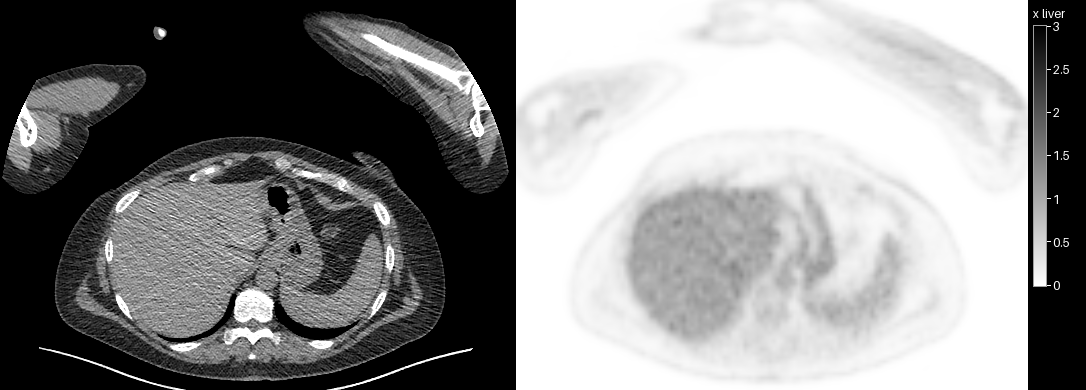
[18F]FDG PET/CT, axial slice; left: CT; right: PET, darker meaning more uptake.
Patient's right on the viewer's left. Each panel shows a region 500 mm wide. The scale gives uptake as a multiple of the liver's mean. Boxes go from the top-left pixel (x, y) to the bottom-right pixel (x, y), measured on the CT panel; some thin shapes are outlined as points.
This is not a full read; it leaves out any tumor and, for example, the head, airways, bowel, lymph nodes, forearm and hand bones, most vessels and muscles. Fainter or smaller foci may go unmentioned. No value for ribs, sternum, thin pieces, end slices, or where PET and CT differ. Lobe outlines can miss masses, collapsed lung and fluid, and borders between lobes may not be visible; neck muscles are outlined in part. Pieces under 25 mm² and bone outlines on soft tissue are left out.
Level of the lung bases and upper abdomen.
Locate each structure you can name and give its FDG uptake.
Anatomy and uptake:
Liver: (113, 175) to (272, 337); mean uptake on this slice 1.0 times the whole liver's mean
Left lower lobe: outline (278, 301) (290, 318) (307, 327) (338, 328) (355, 324) (335, 337) (304, 337) (279, 320) (275, 311)
Right lower lobe: outline (232, 295) (234, 295) (234, 303) (228, 318) (211, 334) (188, 341) (172, 340) (189, 338) (209, 330) (226, 312)
Spleen: (282, 236) to (381, 326); mean uptake 0.8 times the liver's
Stomach: (265, 183) to (323, 288); mean uptake 0.8 times the liver's
Aorta: (256, 269) to (278, 289); mean uptake 0.9 times the liver's
Left deep back muscles: (257, 339) to (308, 361); mean uptake 0.3 times the liver's
Right deep back muscles: (198, 339) to (248, 360); mean uptake 0.3 times the liver's
Left humerus: (470, 84) to (489, 136); mean uptake 0.1 times the liver's
Right humerus: (17, 106) to (36, 146); mean uptake 0.3 times the liver's
Vertebra: (235, 290) to (273, 321) and (224, 328) to (279, 343); mean uptake 0.6 times the liver's
Right ribs: (115, 191) to (137, 212) and (106, 240) to (111, 261) and (117, 296) to (131, 318) and (172, 342) to (199, 350)
Left ribs: (338, 179) to (348, 190) and (375, 204) to (388, 224) and (386, 247) to (393, 272) and (369, 293) to (385, 318) and (309, 341) to (331, 347)